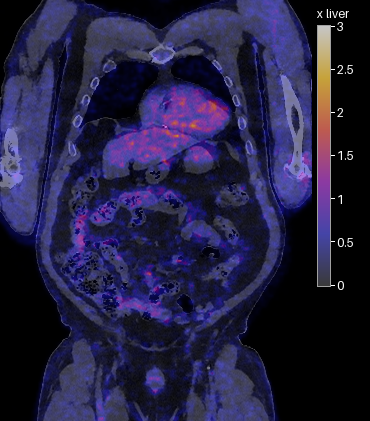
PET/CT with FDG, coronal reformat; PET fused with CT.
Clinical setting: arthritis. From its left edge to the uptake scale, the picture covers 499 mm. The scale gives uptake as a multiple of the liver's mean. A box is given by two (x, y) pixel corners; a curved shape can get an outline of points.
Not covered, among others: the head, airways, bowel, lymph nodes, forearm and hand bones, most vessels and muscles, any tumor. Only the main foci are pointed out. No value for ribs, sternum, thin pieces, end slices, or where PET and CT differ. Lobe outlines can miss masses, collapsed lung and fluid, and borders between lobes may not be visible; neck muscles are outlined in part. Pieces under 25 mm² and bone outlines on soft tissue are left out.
The plane lies in the front part of the trunk.
Liver (101, 127)-(196, 178): mean uptake on this slice 0.8 times the whole liver's mean. The right middle lobe is at (81, 92)-(140, 123), mean uptake 0.1 times the liver's. Left upper lobe (172, 55)-(235, 109): mean uptake 0.1 times the liver's. Right upper lobe, (91, 61)-(156, 96), mean uptake 0.2 times the liver's. The stomach is at (184, 145)-(212, 173) and (145, 164)-(168, 183), mean uptake 0.5 times the liver's. The myocardium is at (195, 104)-(228, 134), mean uptake 1.1 times the liver's. Right atrium (139, 95)-(163, 125): mean uptake 0.7 times the liver's. Right ventricle (158, 87)-(211, 136): mean uptake 1.0 times the liver's. Left humerus (280, 70)-(304, 178): mean uptake 0.3 times the liver's. Right humerus, (0, 122)-(20, 175), mean uptake 0.3 times the liver's. Sternum: (149, 44)-(174, 63). Right ribs at (103, 60)-(115, 71) and (90, 77)-(98, 88) and (82, 95)-(89, 104) and (73, 116)-(81, 126) and (68, 142)-(75, 155). Left ribs: (212, 60)-(220, 69) and (224, 76)-(231, 85) and (232, 95)-(239, 105) and (238, 117)-(245, 128) and (246, 140)-(251, 153).